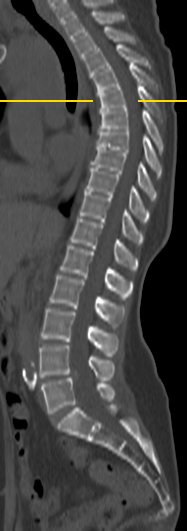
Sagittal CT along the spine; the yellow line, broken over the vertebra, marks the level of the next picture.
Level: T6.
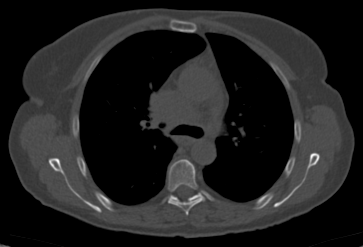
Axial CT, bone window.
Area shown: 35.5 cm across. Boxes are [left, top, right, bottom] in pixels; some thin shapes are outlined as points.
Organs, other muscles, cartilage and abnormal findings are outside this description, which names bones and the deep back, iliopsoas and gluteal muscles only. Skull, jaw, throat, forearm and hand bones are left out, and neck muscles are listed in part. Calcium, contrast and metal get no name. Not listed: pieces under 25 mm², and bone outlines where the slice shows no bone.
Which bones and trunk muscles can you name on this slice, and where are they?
Anatomy:
T6: [168, 159, 197, 190] and [168, 196, 204, 213]
Part of T7: [188, 194, 200, 199]
Left rib 3: [271, 63, 289, 88]
Left rib 4: [295, 122, 300, 142]
Left rib 5: [285, 159, 294, 176]
Left rib 6: [253, 194, 272, 208]
Left rib 7: [200, 189, 214, 200]
Right rib 3: [84, 57, 100, 81]
Right rib 4: [73, 117, 78, 136]
Right rib 5: [77, 157, 86, 178]
Right rib 6: [96, 192, 113, 210]
Sternum: [170, 20, 196, 32]
Left scapula: [274, 152, 319, 206]
Right scapula: outline 50,158 59,159 71,187 85,200 98,206 100,211 88,205 69,188 64,176 50,165
Left paraspinal muscles: [191, 205, 223, 222]
Right paraspinal muscles: [150, 206, 183, 222]